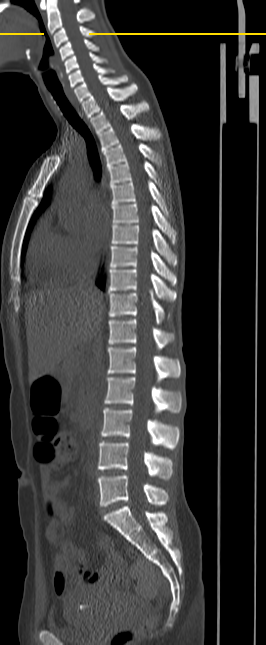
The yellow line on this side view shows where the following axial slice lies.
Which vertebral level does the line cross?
The line runs through the body of C3.
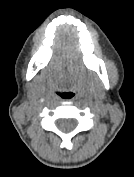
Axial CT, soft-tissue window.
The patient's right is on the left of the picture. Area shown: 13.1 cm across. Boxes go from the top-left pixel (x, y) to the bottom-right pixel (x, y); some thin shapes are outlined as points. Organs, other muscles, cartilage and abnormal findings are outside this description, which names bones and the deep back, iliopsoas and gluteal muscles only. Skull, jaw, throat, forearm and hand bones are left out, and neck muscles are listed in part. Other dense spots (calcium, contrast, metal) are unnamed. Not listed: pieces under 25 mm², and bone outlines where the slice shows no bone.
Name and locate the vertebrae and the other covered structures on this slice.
Structures:
C3 vertebra: (41, 106) to (92, 148)